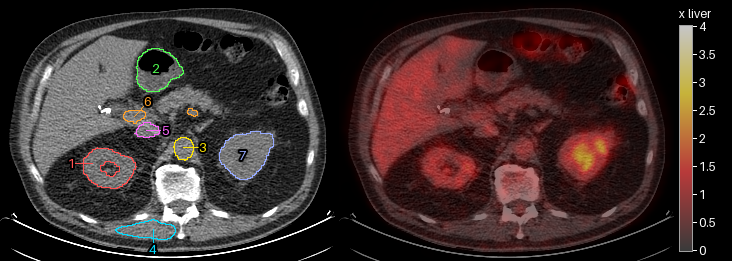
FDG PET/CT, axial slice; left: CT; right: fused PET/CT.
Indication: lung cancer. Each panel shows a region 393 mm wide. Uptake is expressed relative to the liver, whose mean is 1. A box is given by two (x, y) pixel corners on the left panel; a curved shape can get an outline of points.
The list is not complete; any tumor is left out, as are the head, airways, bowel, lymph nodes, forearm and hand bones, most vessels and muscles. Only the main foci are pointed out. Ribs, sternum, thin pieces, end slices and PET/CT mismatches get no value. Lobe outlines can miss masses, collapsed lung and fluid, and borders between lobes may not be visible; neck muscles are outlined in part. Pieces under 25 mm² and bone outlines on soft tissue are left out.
Abdominal level.
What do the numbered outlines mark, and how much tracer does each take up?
1: right kidney, about 1.2 x liver
2: stomach with its contents, about 0.4 x liver
3: aorta, about 0.9 x liver
4: right paraspinal muscles, about 0.3 x liver
5: IVC, about 0.9 x liver
6: portal or splenic vein
7: left kidney, about 1.7 x liver
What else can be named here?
Left adrenal: (194, 119)-(211, 132)
Liver: (33, 35)-(146, 174); mean uptake on this slice 1.0 times the whole liver's mean
Pancreas: (157, 85)-(222, 114); about 0.6 x liver
Left paraspinal muscles: (187, 215)-(247, 239); about 0.3 x liver
Vertebrae (parts of two levels): (156, 165)-(199, 221) and (187, 205)-(197, 216) and (167, 212)-(195, 224) and (178, 228)-(183, 238); about 0.8 x liver
Right ribs: (31, 166)-(41, 181) and (134, 214)-(146, 219) and (79, 215)-(95, 222)
Left ribs: (299, 103)-(307, 114) and (308, 151)-(313, 163) and (263, 207)-(276, 216) and (212, 211)-(228, 217)
On PET there is increased uptake at (235, 145)-(253, 169) and (257, 140)-(265, 152), in or next to the left kidney (highest among them: up to 2.6 x liver).